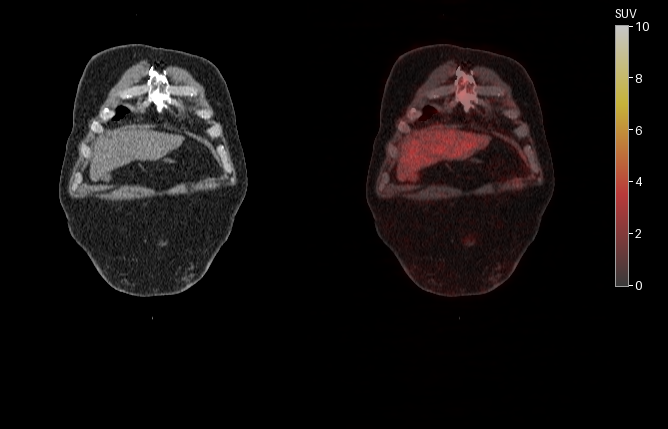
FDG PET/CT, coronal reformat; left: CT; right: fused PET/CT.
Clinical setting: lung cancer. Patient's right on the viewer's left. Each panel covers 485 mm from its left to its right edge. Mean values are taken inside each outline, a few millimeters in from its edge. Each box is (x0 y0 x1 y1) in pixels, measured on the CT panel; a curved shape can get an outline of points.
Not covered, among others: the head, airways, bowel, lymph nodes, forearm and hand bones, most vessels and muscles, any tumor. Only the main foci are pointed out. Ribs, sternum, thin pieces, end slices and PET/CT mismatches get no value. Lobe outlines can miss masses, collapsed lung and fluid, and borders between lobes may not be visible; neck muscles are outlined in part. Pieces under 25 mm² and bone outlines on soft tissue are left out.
The plane lies in the front part of the trunk.
On this slice:
Liver: (90 127 183 181); mean SUV 2.2
Middle lobe of the right lung: (115 109 126 119)
Sternum: (148 67 169 110)
Right rib: (91 122 95 128)